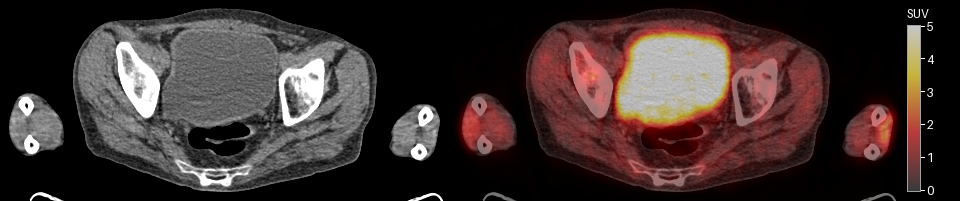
18F-FDG PET/CT, axial view; CT on the left, PET fused with CT on the right.
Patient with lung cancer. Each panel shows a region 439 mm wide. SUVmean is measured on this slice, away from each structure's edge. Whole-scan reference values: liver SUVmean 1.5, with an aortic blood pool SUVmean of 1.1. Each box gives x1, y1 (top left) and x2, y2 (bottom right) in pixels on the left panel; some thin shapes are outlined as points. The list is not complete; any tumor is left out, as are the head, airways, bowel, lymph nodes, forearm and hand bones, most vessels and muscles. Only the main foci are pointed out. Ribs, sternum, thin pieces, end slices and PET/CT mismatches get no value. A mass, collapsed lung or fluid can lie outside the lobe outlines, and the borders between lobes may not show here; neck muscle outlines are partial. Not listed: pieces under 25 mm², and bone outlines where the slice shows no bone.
Pelvic level.
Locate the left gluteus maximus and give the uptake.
Outline 351,124 355,125 352,135 336,152 299,161 273,172 260,172 259,168 276,154; SUVmean 0.7.
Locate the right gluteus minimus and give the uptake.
Outline 103,39 112,44 113,73 132,110 122,106 103,81 99,69; SUVmean 1.0.
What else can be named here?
Right gluteus maximus: outline 93,113 169,157 178,170 170,172 141,156 109,146 97,132; SUVmean 0.8
Right ilium: x1=116 y1=42 x2=159 y2=116; SUVmean 1.3
Right gluteus medius: outline 89,44 96,47 96,72 102,87 116,106 138,125 139,132 100,112 86,98 80,64 83,50; SUVmean 0.9
Left external iliac or femoral vein: x1=279 y1=53 x2=289 y2=64
Right iliopsoas: outline 122,28 161,51 162,64 159,69 151,69 126,43 119,35; SUVmean 0.9
Right external iliac artery: x1=156 y1=37 x2=165 y2=45
Left gluteus medius: outline 356,65 364,70 366,92 355,121 341,129 303,135 306,128 340,109 350,92 351,73; SUVmean 1.0
Sacrum: x1=176 y1=161 x2=250 y2=186; SUVmean 0.7
Left ilium and acetabulum: x1=279 y1=59 x2=324 y2=124; SUVmean 0.8
Right external iliac vein: x1=162 y1=50 x2=169 y2=67
Left iliopsoas: x1=288 y1=42 x2=335 y2=66; SUVmean 1.0
Urinary bladder: x1=168 y1=28 x2=273 y2=118; peak above SUV 5, the top of the scale
Left gluteus minimus: outline 340,62 349,65 346,93 329,112 310,121 311,114 333,87; SUVmean 0.8